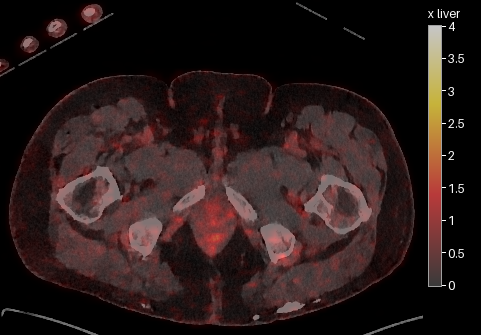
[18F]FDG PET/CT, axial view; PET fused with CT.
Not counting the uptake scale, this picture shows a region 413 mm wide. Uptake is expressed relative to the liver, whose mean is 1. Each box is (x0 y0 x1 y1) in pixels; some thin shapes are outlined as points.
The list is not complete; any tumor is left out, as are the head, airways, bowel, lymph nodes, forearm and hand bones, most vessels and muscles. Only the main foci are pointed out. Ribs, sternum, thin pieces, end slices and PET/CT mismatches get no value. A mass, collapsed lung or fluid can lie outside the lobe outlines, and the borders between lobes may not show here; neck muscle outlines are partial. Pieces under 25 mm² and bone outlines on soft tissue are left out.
Pelvic level.
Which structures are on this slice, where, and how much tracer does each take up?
Outlined structures:
- Left gluteus maximus: (247 235 372 304); mean uptake 0.3 times the liver's
- Right gluteus maximus: (51 219 178 295); mean uptake 0.3 times the liver's
- Right iliopsoas: (111 162 119 171)
- Left inferior pubic (ischiopubic) ramus and ischium: outline 223,183 247,200 261,226 271,224 293,233 293,251 287,257 276,263 269,259 260,227 246,222 237,213 226,196; mean uptake 0.5 times the liver's
- Right ischium: (128 218 161 257); mean uptake 0.4 times the liver's
- Right inferior pubic (ischiopubic) ramus: (172 184 205 211)
- Left femur: (306 174 371 234); mean uptake 0.3 times the liver's
- Right femur: (57 166 121 223); mean uptake 0.3 times the liver's